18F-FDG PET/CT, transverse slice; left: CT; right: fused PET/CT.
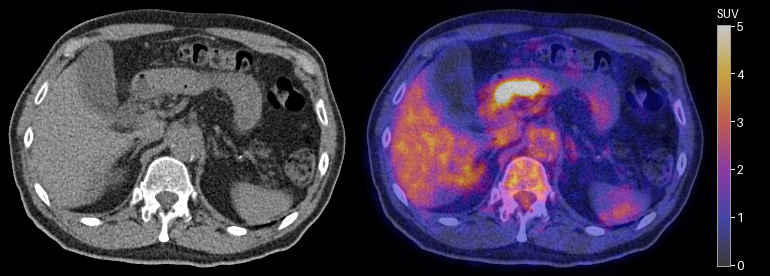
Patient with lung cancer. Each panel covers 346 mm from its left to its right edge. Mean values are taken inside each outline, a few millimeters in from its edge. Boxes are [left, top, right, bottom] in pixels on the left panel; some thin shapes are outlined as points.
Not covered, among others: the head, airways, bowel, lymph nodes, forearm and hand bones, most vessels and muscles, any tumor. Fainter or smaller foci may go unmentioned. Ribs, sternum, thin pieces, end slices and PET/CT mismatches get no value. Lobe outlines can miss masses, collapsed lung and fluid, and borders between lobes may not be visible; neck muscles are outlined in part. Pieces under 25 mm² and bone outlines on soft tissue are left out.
The slice passes through the abdomen.
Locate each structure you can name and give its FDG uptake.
Left adrenal gland: [212, 138, 223, 157]. Right adrenal gland: [129, 141, 148, 157]. The gallbladder is at [78, 47, 117, 118], SUVmean about 0.5. Right kidney: [109, 168, 123, 183]. Liver, [32, 62, 133, 206], SUVmean about 2.6. Pancreas at [255, 148, 266, 155]. The spleen is at [230, 182, 291, 223], SUVmean about 1.9. Stomach, [144, 68, 262, 131], SUVmean about 1.9; in or next to it: peak over SUV 5, where the scale ends. Aorta, [169, 127, 202, 158], SUVmean about 2.6. The inferior vena cava is at [134, 122, 163, 141], SUVmean about 2.8. Portal and splenic vein: [140, 110, 156, 123] and [241, 147, 254, 161]. Left deep back muscles, [172, 219, 242, 251], SUVmean about 0.9. Right deep back muscles [77, 215, 157, 244]: SUVmean about 0.8. Vertebrae (parts of two levels), [141, 156, 193, 221] and [160, 210, 182, 241], SUVmean about 3.0. Right ribs at [35, 83, 46, 103] and [24, 127, 31, 146] and [35, 184, 48, 204] and [134, 189, 141, 200] and [81, 218, 99, 224]. Left ribs at [317, 101, 326, 123] and [320, 152, 328, 174] and [280, 212, 297, 228] and [229, 227, 245, 234].